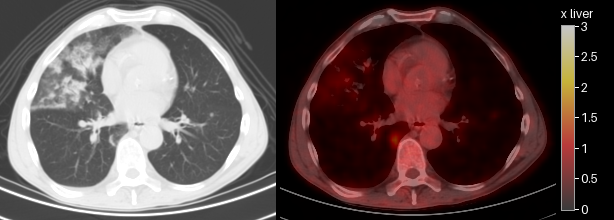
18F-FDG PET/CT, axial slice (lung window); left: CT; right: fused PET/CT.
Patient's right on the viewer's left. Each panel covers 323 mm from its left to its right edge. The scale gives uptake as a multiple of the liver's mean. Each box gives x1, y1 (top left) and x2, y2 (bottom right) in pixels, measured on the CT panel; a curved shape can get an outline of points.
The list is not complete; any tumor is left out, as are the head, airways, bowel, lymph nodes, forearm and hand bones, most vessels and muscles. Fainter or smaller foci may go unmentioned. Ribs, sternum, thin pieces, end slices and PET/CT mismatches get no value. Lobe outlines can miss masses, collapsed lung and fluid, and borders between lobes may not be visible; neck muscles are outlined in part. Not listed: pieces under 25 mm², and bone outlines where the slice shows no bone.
The slice passes through the chest.
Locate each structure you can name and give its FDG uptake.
The left lower lobe is at x1=147 y1=102 x2=241 y2=183, mean uptake 0.2 times the liver's. Right lower lobe, x1=29 y1=100 x2=128 y2=187, mean uptake 0.3 times the liver's. Left upper lobe, x1=143 y1=24 x2=238 y2=112, mean uptake 0.2 times the liver's. The myocardium is at x1=152 y1=74 x2=162 y2=85. Left atrium x1=115 y1=91 x2=161 y2=119: mean uptake 0.8 times the liver's. The right atrium is at x1=99 y1=52 x2=123 y2=94, mean uptake 0.8 times the liver's. Right ventricle, x1=123 y1=41 x2=168 y2=75, mean uptake 0.7 times the liver's. Aorta x1=139 y1=125 x2=161 y2=149 and x1=125 y1=69 x2=141 y2=87: mean uptake 0.8 times the liver's. Left deep back muscles x1=138 y1=188 x2=174 y2=205: mean uptake 0.5 times the liver's. The right deep back muscles are at x1=92 y1=188 x2=130 y2=205, mean uptake 0.6 times the liver's. Sternum at x1=113 y1=10 x2=153 y2=21. Vertebrae (parts of two levels), x1=106 y1=139 x2=159 y2=195 and x1=132 y1=191 x2=135 y2=203, mean uptake 1.0 times the liver's. Right ribs at x1=45 y1=45 x2=63 y2=63 and x1=28 y1=83 x2=36 y2=99 and x1=23 y1=109 x2=28 y2=128 and x1=28 y1=143 x2=37 y2=166 and x1=52 y1=184 x2=81 y2=196. Left ribs at x1=211 y1=48 x2=228 y2=69 and x1=235 y1=87 x2=242 y2=100 and x1=241 y1=115 x2=248 y2=133 and x1=225 y1=146 x2=239 y2=168 and x1=161 y1=182 x2=202 y2=190.